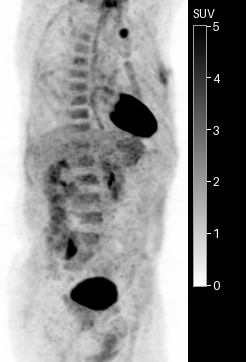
MIP of an FDG PET scan, seen from 45° right of the front (right anterior oblique), shoulders to thighs, in inverted gray scale.
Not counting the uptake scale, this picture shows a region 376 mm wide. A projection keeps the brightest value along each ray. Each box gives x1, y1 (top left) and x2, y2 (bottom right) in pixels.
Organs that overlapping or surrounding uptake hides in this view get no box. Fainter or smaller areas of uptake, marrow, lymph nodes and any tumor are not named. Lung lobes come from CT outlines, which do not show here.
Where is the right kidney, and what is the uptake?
At x1=37 y1=151 x2=78 y2=212; peak above SUV 5, the top of the scale.
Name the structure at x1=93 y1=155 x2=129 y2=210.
Left kidney, peak above SUV 5, the top of the scale.
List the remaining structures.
Urinary bladder: x1=66 y1=275 x2=119 y2=314; peak above SUV 5, the top of the scale
Stomach: x1=83 y1=132 x2=155 y2=174; peak above SUV 5, the top of the scale
Heart: x1=81 y1=82 x2=159 y2=138; peak above SUV 5, the top of the scale
There is a focus of increased uptake in the left lung field, in or next to the left upper lobe (peak above SUV 5, the top of the scale), at x1=117 y1=28 x2=130 y2=39. An area of increased uptake lies in the lower neck, near the midline, covering x1=100 y1=0 x2=128 y2=23; peak above SUV 5, the top of the scale. A focus of increased uptake lies in the chest, left of the midline, at x1=158 y1=68 x2=168 y2=84; peak SUV 3.8 in this picture. A focus of increased uptake lies in the lower neck, left of the midline, at x1=96 y1=1 x2=100 y2=12; peak SUV 3.1 in this picture. Focal uptake in the chest, near the midline, at x1=91 y1=38 x2=97 y2=54: peak SUV 3.0 in this picture. Focal uptake in the chest, right of the midline, at x1=78 y1=90 x2=84 y2=93: peak SUV 3.0 in this picture.
Further increased uptake at x1=65 y1=237 x2=78 y2=260 (peak above SUV 5, the top of the scale) lies outside the named organs, though on this projection it may overlap them.